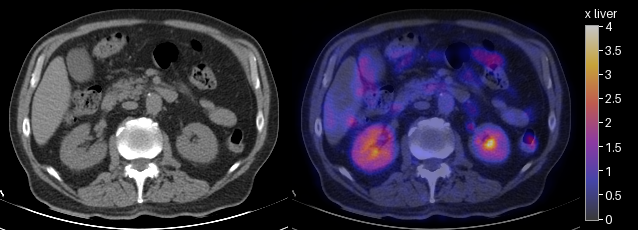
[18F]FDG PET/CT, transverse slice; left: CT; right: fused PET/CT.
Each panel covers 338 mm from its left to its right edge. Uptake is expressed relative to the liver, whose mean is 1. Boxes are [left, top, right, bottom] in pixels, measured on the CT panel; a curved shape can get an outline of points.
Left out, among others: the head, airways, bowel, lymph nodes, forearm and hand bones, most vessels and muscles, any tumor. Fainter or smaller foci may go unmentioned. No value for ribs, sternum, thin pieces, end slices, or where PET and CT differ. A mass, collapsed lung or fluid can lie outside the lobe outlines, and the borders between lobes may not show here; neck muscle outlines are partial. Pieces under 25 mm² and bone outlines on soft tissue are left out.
The slice passes through the abdomen.
[{"structure": "gallbladder", "location": "[66, 48, 92, 82]", "uptake": "mean uptake 0.9 times the liver's"}, {"structure": "left kidney", "location": "[176, 122, 218, 161]", "uptake": "mean uptake 1.6 times the liver's"}, {"structure": "right kidney", "location": "[60, 124, 106, 169]", "uptake": "mean uptake 2.0 times the liver's"}, {"structure": "liver", "location": "[32, 56, 70, 144]", "uptake": "mean uptake on this slice 0.6 times the whole liver's mean"}, {"structure": "pancreas", "location": "[112, 79, 143, 100]", "uptake": "mean uptake 0.7 times the liver's"}, {"structure": "aorta", "location": "[146, 94, 161, 114]", "uptake": "mean uptake 0.8 times the liver's"}, {"structure": "inferior vena cava", "location": "[123, 102, 137, 109]"}, {"structure": "left deep back muscles", "location": "[146, 174, 203, 202]", "uptake": "mean uptake 0.3 times the liver's"}, {"structure": "right deep back muscles", "location": "[81, 180, 135, 205]", "uptake": "mean uptake 0.4 times the liver's"}, {"structure": "left psoas", "location": "[164, 141, 172, 161]"}, {"structure": "right psoas", "location": "[109, 142, 118, 167]"}, {"structure": "vertebrae (parts of two levels)", "location": "[128, 118, 155, 127] and [118, 146, 160, 159] and [151, 164, 157, 175] and outline 150,168 152,169 152,176 144,178 141,186 141,202 139,202 137,181 129,176 128,171 132,169 141,172"}, {"structure": "right ribs", "location": "[23, 118, 28, 135] and [47, 166, 59, 179]"}, {"structure": "left ribs", "location": "[257, 112, 263, 129] and [230, 162, 238, 171]"}]
Increased uptake in or close to the left kidney lies at [190, 135, 204, 150]; peak uptake 3.9 times the liver's mean. On PET there is increased uptake at [68, 130, 95, 160], in or next to the right kidney (peak uptake 3.1 times the liver's mean).